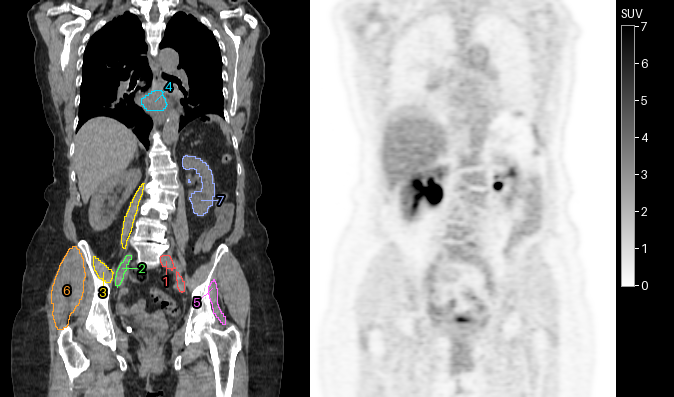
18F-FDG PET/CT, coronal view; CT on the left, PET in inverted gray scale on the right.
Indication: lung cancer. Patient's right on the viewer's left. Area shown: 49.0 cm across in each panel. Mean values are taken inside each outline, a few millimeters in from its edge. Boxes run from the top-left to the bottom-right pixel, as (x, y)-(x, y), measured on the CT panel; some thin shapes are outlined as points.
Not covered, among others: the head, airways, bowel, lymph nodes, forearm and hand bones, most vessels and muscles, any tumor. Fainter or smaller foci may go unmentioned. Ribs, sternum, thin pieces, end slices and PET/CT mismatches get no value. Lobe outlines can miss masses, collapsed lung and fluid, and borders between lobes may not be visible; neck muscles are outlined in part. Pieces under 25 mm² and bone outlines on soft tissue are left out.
The plane lies in the middle of the trunk.
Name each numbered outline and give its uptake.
1: left iliac vein, SUVmean 2.1
2: right iliac vein, SUVmean 2.2
3: right iliopsoas, SUVmean 0.8
4: left atrium
5: left gluteus minimus, SUVmean 0.9
6: right gluteus medius, SUVmean 0.9
7: left kidney, SUVmean 2.0
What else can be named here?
Right adrenal gland: (131, 149)-(137, 161)
Right kidney: (88, 169)-(140, 231); SUVmean 4.0
Liver: (74, 116)-(137, 203); SUVmean 2.6
Left lower lobe: (179, 70)-(223, 131); SUVmean 0.6
Right lower lobe: (76, 76)-(151, 148) and (138, 63)-(151, 78); SUVmean 0.9
Left upper lobe: (159, 12)-(221, 73); SUVmean 0.5
Right upper lobe: (81, 12)-(146, 87); SUVmean 0.5
Aorta: (162, 109)-(178, 145) and (159, 47)-(178, 71); SUVmean 2.0
Left iliac artery: (173, 260)-(179, 271)
Portal and splenic vein: (194, 141)-(198, 143)
Pulmonary artery: (174, 70)-(187, 83)
Right gluteus maximus: (50, 304)-(52, 312)
Left gluteus medius: (216, 253)-(246, 322); SUVmean 1.0
Right gluteus minimus: outline (88, 279) (92, 285) (92, 299) (89, 310) (83, 322) (75, 326) (74, 323) (84, 306) (85, 286); SUVmean 0.9
Left psoas: (174, 191)-(186, 270); SUVmean 0.7
Left iliopsoas: (187, 255)-(213, 289); SUVmean 0.8
Left ilium and acetabulum: outline (220, 244) (225, 244) (227, 250) (216, 263) (208, 283) (209, 308) (214, 320) (212, 322) (205, 322) (204, 320) (199, 322) (196, 325) (196, 333) (200, 337) (198, 342) (189, 342) (186, 345) (185, 330) (191, 310) (192, 293) (196, 286) (200, 285) (208, 277); SUVmean 1.1
Left inferior pubic (ischiopubic) ramus and ischium: (174, 355)-(179, 370)
Right ilium and acetabulum: outline (79, 241) (86, 242) (92, 270) (108, 286) (106, 305) (114, 336) (114, 350) (110, 349) (108, 345) (99, 342) (96, 336) (96, 328) (88, 326) (86, 322) (94, 296) (94, 281) (85, 256) (77, 245); SUVmean 1.1
Right inferior pubic (ischiopubic) ramus and ischium: (117, 357)-(125, 370)
Left clavicle: (220, 9)-(241, 18); SUVmean 1.2
Right clavicle: (66, 4)-(89, 18); SUVmean 0.8
Left femur: (194, 318)-(240, 396); SUVmean 0.8
Right femur: (58, 327)-(88, 382) and (86, 323)-(100, 336); SUVmean 0.6
Left scapula: outline (225, 25) (230, 32) (239, 35) (235, 81) (236, 104) (232, 115) (230, 115) (230, 109) (233, 97) (236, 51) (233, 40) (226, 32) and (244, 14)-(256, 27); SUVmean 1.1
Right scapula: (60, 16)-(84, 68) and (48, 5)-(65, 15); SUVmean 1.2
Vertebrae (parts of 12 levels): (147, 0)-(153, 3) and (156, 0)-(161, 3) and (132, 0)-(150, 10) and (158, 0)-(177, 11) and (141, 11)-(165, 25) and (145, 26)-(161, 39) and (149, 40)-(159, 53) and (151, 135)-(164, 150) and (149, 153)-(173, 169) and (147, 170)-(177, 187) and (148, 190)-(176, 208) and (140, 204)-(167, 219) and (144, 218)-(159, 222) and (132, 221)-(165, 241) and (132, 242)-(167, 264); SUVmean 2.1
Right ribs: (131, 9)-(137, 13) and (94, 21)-(104, 31) and (82, 35)-(88, 43) and (78, 47)-(83, 55) and (77, 60)-(81, 69) and (76, 77)-(80, 87) and (75, 97)-(78, 106) and (73, 118)-(77, 129) and (70, 144)-(73, 155) and (71, 172)-(73, 180) and (77, 195)-(78, 199)
Left ribs: (168, 11)-(173, 15) and (201, 18)-(209, 25) and (163, 23)-(164, 29) and (213, 32)-(218, 38) and (219, 42)-(223, 50) and (222, 56)-(226, 64) and (222, 72)-(226, 80) and (222, 88)-(226, 99) and (224, 111)-(228, 122) and (232, 137)-(237, 148) and (238, 165)-(240, 173)
Increased uptake in or close to the left kidney lies at (183, 181)-(192, 190) and (197, 169)-(204, 175); highest among them: peak above SUV 7, the top of the scale. Increased uptake in or close to the right kidney lies at (98, 174)-(132, 213) and (128, 172)-(131, 176); highest among them: peak above SUV 7, the top of the scale.
Further areas of uptake in the abdomen or pelvis: (146, 316)-(158, 322); peak SUV 6.7 in this picture.